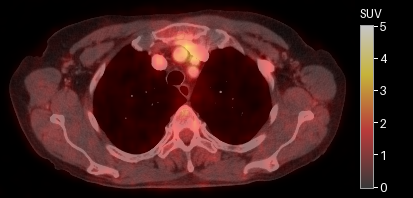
FDG PET/CT, axial view; fused image.
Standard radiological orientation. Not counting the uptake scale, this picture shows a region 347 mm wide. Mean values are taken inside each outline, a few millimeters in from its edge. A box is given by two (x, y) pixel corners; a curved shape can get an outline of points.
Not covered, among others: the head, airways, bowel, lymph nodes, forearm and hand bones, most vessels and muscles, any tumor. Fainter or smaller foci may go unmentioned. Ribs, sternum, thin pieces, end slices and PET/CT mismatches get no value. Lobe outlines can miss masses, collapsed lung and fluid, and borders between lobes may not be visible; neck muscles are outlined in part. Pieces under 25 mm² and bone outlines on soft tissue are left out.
The slice passes through the chest.
Left upper lobe (192, 49)-(269, 143): SUVmean 0.6. The right upper lobe is at (95, 47)-(185, 152), SUVmean 0.6. The left deep back muscles are at (193, 149)-(217, 166), SUVmean 1.2. The right deep back muscles are at (158, 150)-(185, 171), SUVmean 1.0. Left scapula, outline (303, 110) (311, 111) (313, 116) (303, 121) (294, 138) (280, 149) (277, 154) (278, 167) (268, 170) (255, 166) (245, 171) (246, 164) (268, 157) (292, 136) (298, 115), SUVmean 1.2. Right scapula: outline (53, 114) (63, 116) (67, 136) (75, 145) (93, 161) (116, 169) (118, 174) (115, 176) (108, 172) (89, 172) (88, 159) (66, 140) (61, 126) (51, 121). The sternum is at (153, 23)-(207, 45). Vertebrae (parts of two levels) (170, 106)-(200, 129) and outline (193, 129) (197, 129) (198, 136) (214, 146) (214, 152) (200, 145) (193, 145) (189, 149) (176, 146) (166, 156) (159, 156) (162, 147) (173, 139) (175, 130) (178, 130) (178, 139) (188, 147) (195, 134) and (187, 153)-(192, 171): SUVmean 1.9. Right ribs: (132, 37)-(140, 49) and (90, 64)-(105, 92) and (89, 112)-(98, 131) and outline (169, 126) (170, 137) (151, 157) (129, 162) (115, 156) (107, 148) (112, 146) (122, 152) (140, 155) (152, 149) (163, 138). Left ribs: (219, 31)-(243, 53) and (259, 64)-(272, 86) and (270, 106)-(277, 123) and outline (201, 124) (211, 135) (226, 144) (231, 144) (232, 147) (248, 143) (263, 135) (263, 139) (246, 151) (221, 149) (203, 135).